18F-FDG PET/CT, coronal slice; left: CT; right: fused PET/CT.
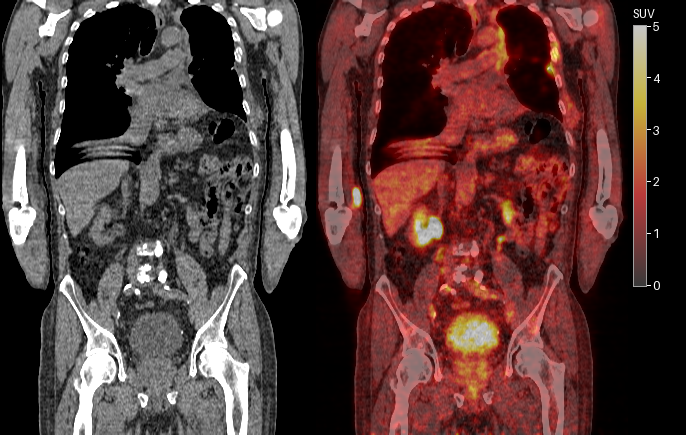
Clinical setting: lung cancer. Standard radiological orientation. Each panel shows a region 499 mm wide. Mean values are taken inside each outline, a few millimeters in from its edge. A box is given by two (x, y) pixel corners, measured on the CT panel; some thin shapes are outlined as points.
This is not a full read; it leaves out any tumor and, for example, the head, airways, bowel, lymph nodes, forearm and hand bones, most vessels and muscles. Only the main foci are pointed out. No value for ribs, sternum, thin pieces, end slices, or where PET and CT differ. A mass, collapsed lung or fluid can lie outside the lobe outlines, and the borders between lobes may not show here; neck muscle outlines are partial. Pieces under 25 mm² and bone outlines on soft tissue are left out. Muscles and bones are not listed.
The plane lies in the middle of the trunk.
[{"structure": "left adrenal gland", "location": "(168, 171)-(177, 185)"}, {"structure": "right adrenal gland", "location": "(122, 174)-(130, 181)"}, {"structure": "urinary bladder", "location": "(129, 311)-(182, 361)", "uptake": "peak above SUV 5, the top of the scale"}, {"structure": "right kidney", "location": "(89, 202)-(111, 245)", "uptake": "SUVmean 3.2, above the liver"}, {"structure": "liver", "location": "(58, 159)-(128, 235)", "uptake": "SUVmean 2.0"}, {"structure": "left lower lobe", "location": "(204, 75)-(245, 121)", "uptake": "SUVmean 0.3, well below the liver"}, {"structure": "right lower lobe", "location": "(54, 77)-(130, 175)", "uptake": "SUVmean 0.2, well below the liver"}, {"structure": "right middle lobe", "location": "(96, 79)-(128, 102)"}, {"structure": "left upper lobe", "location": "(180, 6)-(233, 98)", "uptake": "SUVmean 0.4, well below the liver"}, {"structure": "right upper lobe", "location": "(67, 6)-(154, 80)", "uptake": "SUVmean 0.4, well below the liver"}, {"structure": "pancreas", "location": "(180, 161)-(191, 170)"}, {"structure": "stomach", "location": "(162, 127)-(202, 153)", "uptake": "SUVmean 2.1, similar to the liver"}, {"structure": "myocardium", "location": "(176, 92)-(200, 123)", "uptake": "SUVmean 1.1, below the liver"}, {"structure": "left atrium", "location": "(136, 81)-(181, 115)", "uptake": "SUVmean 1.5, below the liver"}, {"structure": "right atrium", "location": "(131, 107)-(153, 126)", "uptake": "SUVmean 1.6, below the liver"}, {"structure": "left ventricle", "location": "(176, 96)-(187, 115)"}, {"structure": "aorta", "location": "(143, 154)-(158, 203) and (161, 28)-(180, 44)", "uptake": "SUVmean 1.9, similar to the liver"}, {"structure": "left iliac artery", "location": "outline (164, 285) (167, 285) (170, 289) (179, 289) (180, 291) (185, 292) (191, 302) (191, 308) (185, 299) (173, 297) (165, 290)", "uptake": "SUVmean 1.8, similar to the liver"}, {"structure": "right iliac artery", "location": "(123, 283)-(130, 293) and (114, 306)-(118, 314)"}, {"structure": "left iliac vein", "location": "(152, 283)-(172, 297) and (188, 309)-(193, 321)", "uptake": "SUVmean 2.3, above the liver"}, {"structure": "right common iliac vein", "location": "(127, 268)-(135, 284)", "uptake": "SUVmean 1.6, below the liver"}, {"structure": "right iliac vein", "location": "(112, 311)-(117, 316)"}, {"structure": "inferior vena cava", "location": "(123, 118)-(150, 141) and (121, 180)-(128, 198) and (128, 253)-(136, 263)", "uptake": "SUVmean 1.6, below the liver"}, {"structure": "portal and splenic vein", "location": "(173, 163)-(179, 168)"}, {"structure": "pulmonary artery", "location": "(117, 52)-(179, 83)", "uptake": "SUVmean 1.6, below the liver"}]
On PET there is increased uptake at (133, 321)-(179, 350), in or next to the urinary bladder (peak above SUV 5, the top of the scale). On PET there is increased uptake at (99, 217)-(125, 245), in or next to the right kidney (peak above SUV 5, the top of the scale).
There is a focus of increased uptake in the left lung field, in or next to the left upper lobe (peak SUV 4.5 in this picture), at (230, 64)-(237, 72). A focus of increased uptake lies in the chest, left of the midline, next to the left upper lobe, at (181, 28)-(186, 51); peak SUV 3.7 in this picture. There is a focus of increased uptake in the chest, left of the midline, next to a left rib (peak SUV 3.4 in this picture), at (241, 52)-(242, 57). There is a focus of increased uptake in the chest, left of the midline, next to a left rib (peak SUV 3.2 in this picture), at (237, 43)-(240, 48). A focus of increased uptake lies in the chest, left of the midline, next to the pulmonary artery, at (181, 62)-(184, 68); peak SUV 3.1 in this picture. A focus of increased uptake lies in the chest, left of the midline, next to the left upper lobe, at (186, 52)-(189, 57); peak SUV 2.9 in this picture.
There is increased uptake outside the named organs at (37, 187)-(44, 205) and (189, 212)-(193, 220) (brightest of these: peak above SUV 5, the top of the scale).